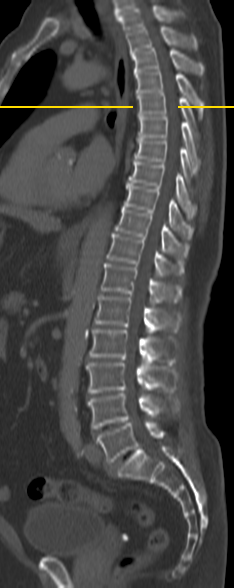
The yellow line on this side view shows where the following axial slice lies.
The slice is at T5.
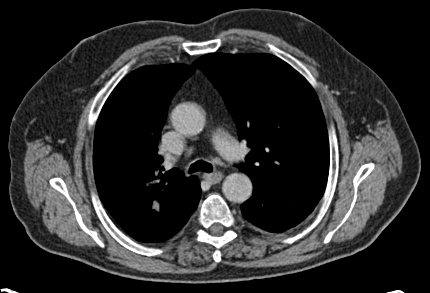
CT, axial slice, soft-tissue window.
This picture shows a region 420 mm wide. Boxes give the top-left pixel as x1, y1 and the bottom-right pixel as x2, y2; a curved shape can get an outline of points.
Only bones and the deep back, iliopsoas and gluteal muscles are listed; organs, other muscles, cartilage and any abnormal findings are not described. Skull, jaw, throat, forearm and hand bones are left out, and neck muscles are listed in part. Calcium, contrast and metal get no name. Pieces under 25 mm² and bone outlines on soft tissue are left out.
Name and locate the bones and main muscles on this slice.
Part of T4: x1=214 y1=249 x2=219 y2=260. T5 vertebra: x1=200 y1=195 x2=231 y2=227 and x1=197 y1=231 x2=236 y2=247. Left 4th rib: outline 272,47 295,58 312,75 316,83 315,87 290,63 273,53 270,50. Left 5th rib at outline 333,131 338,170 330,202 321,219 307,233 292,242 285,242 283,240 305,231 320,213 328,185 329,137. Right 4th rib: outline 125,66 127,66 125,73 114,84 98,116 89,125 89,114 95,97. Right 5th rib at outline 92,197 98,201 111,224 125,237 137,245 162,251 142,254 120,244 100,219. The sternum is at x1=183 y1=40 x2=219 y2=54. The left scapula is at outline 366,164 372,164 373,168 358,184 356,198 349,215 329,240 324,242 326,236 339,225 349,210 354,197 354,178 359,169. The right scapula is at outline 54,178 63,181 83,224 96,233 102,246 80,226 69,200 51,185 50,181. Left deep back muscles at x1=223 y1=241 x2=261 y2=259. The right deep back muscles are at x1=179 y1=245 x2=211 y2=265.